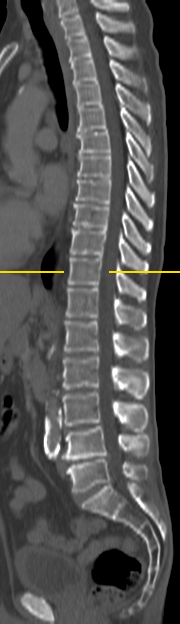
Sagittal CT along the spine; the yellow line, broken over the vertebra, marks the level of the next picture.
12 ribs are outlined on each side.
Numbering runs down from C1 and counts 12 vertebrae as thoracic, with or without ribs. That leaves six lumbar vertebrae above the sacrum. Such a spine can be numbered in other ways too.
Level: T12.
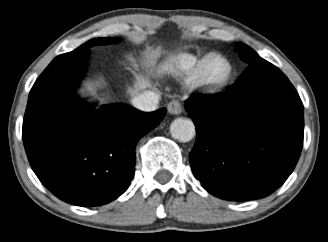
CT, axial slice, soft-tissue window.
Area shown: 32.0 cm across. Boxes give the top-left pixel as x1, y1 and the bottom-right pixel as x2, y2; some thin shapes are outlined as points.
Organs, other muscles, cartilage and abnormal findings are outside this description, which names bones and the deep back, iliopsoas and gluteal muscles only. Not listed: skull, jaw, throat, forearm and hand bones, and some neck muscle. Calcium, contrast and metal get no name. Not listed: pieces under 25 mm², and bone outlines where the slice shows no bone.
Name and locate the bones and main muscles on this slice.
Anatomy:
- Part of T11: x1=156 y1=206 x2=165 y2=217
- T12 vertebra: x1=141 y1=138 x2=185 y2=197
- Left 7th rib: x1=259 y1=50 x2=279 y2=64
- Left 8th rib: x1=297 y1=85 x2=307 y2=106
- Left 9th rib: x1=303 y1=127 x2=310 y2=147
- Left 10th rib: x1=279 y1=171 x2=296 y2=194
- Left 11th rib: x1=229 y1=201 x2=258 y2=209
- Left 12th rib: x1=183 y1=167 x2=207 y2=196
- Right 7th rib: x1=57 y1=41 x2=71 y2=54
- Right 8th rib: x1=25 y1=73 x2=36 y2=90
- Right 9th rib: x1=15 y1=116 x2=22 y2=138
- Right 10th rib: x1=28 y1=168 x2=44 y2=191
- Right 11th rib: x1=71 y1=207 x2=96 y2=214
- Right 12th rib: x1=117 y1=171 x2=143 y2=201
- Left deep back muscles: x1=168 y1=195 x2=227 y2=220
- Right deep back muscles: x1=108 y1=195 x2=158 y2=221